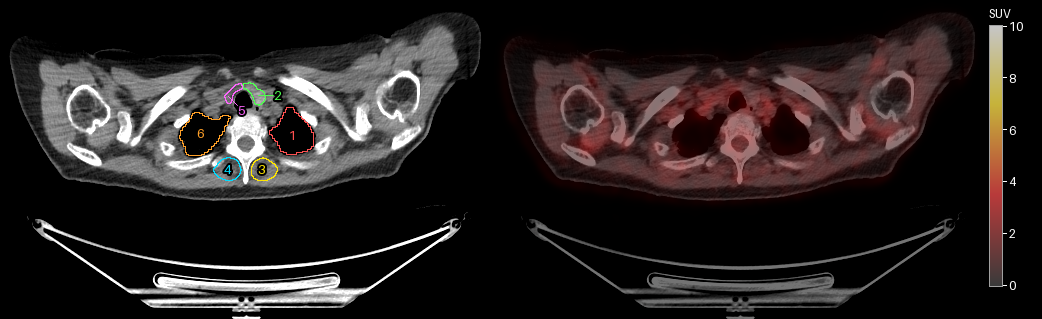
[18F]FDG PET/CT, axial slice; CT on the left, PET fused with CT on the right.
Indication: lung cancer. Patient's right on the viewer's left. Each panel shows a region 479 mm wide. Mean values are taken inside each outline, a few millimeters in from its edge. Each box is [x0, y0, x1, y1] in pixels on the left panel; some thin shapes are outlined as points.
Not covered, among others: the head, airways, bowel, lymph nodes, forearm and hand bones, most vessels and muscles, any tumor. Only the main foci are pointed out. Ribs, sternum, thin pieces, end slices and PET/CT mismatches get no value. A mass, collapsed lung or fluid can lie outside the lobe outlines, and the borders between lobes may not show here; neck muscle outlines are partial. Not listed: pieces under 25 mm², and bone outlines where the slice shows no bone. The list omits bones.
Lower neck and top of the chest.
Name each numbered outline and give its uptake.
1: left upper lobe, SUVmean 0.5
2: left thyroid lobe
3: left deep back muscles, SUVmean 1.2
4: right deep back muscles, SUVmean 1.2
5: right thyroid lobe
6: right upper lobe, SUVmean 0.6